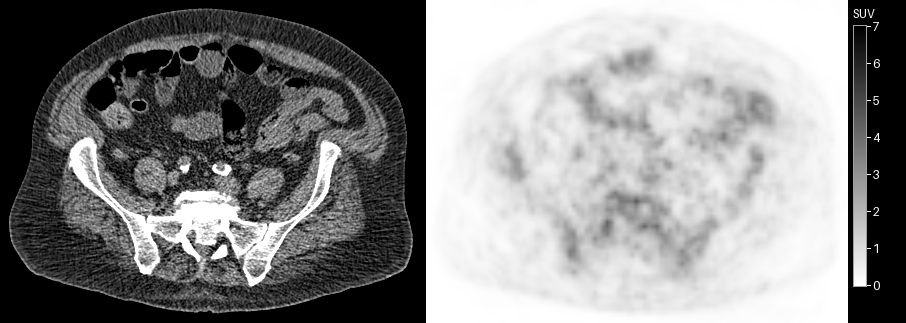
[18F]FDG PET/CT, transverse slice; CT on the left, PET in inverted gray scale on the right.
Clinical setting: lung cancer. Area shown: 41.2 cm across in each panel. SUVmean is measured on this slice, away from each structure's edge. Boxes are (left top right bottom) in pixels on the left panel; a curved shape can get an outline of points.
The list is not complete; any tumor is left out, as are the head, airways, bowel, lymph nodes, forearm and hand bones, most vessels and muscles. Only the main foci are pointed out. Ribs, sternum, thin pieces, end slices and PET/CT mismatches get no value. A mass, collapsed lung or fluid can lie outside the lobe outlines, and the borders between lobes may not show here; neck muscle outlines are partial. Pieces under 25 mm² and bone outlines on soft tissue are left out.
Pelvic level.
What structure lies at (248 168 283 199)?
Left psoas, SUVmean 1.2.
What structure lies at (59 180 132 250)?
Right gluteus medius, SUVmean 0.6.
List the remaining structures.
Right iliac artery: (178 157 189 170)
Left deep back muscles: (207 260 240 285); SUVmean 0.9
Right deep back muscles: (161 254 195 282); SUVmean 0.8
Left iliac vein: (215 177 240 194); SUVmean 1.9
Right ilium: outline 88,135 95,141 98,174 104,188 125,209 143,215 150,237 157,245 158,262 150,274 142,273 134,260 136,249 124,218 90,190 70,165 71,149; SUVmean 2.1
Left ilium: outline 324,140 332,141 340,149 332,164 326,194 317,207 284,235 264,276 257,284 248,284 244,271 245,255 264,239 270,223 289,220 310,199 321,174 321,143; SUVmean 2.2
Right iliac vein: (168 171 180 185)
Left iliacus: outline 316,149 320,154 320,174 311,196 294,213 275,217 273,211 304,176; SUVmean 1.1
Right iliacus: outline 101,164 125,189 144,201 144,208 133,210 127,207 105,187 99,171; SUVmean 1.0
Left gluteus medius: (278 169 361 260); SUVmean 0.7
Right psoas: (134 158 164 191); SUVmean 1.0
Right gluteus maximus: (116 257 129 267)
Vertebra: (178 191 220 200)
Sacrum: (147 203 266 268); SUVmean 2.4
Left gluteus maximus: (273 255 321 279); SUVmean 0.7
Left iliac artery: (213 161 232 174)